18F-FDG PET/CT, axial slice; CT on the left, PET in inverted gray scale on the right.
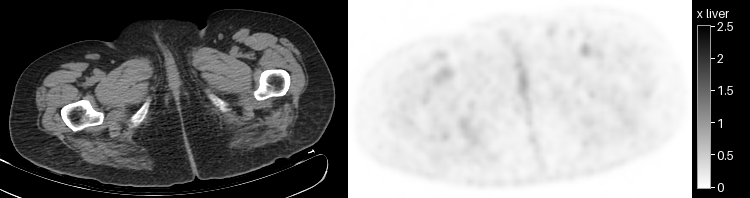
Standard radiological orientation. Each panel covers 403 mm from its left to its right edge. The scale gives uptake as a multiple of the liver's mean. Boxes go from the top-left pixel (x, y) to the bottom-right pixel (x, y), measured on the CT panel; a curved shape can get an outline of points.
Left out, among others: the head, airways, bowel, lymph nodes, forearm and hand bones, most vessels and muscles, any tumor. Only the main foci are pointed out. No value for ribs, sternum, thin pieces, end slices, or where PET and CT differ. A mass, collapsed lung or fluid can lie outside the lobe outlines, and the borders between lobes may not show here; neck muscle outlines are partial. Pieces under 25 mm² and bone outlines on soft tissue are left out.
Pelvic level.
The left gluteus maximus is at (233, 106) to (293, 148), about 0.3 x liver. Right gluteus maximus, (69, 139) to (150, 169), about 0.3 x liver. Left ischium: (209, 94) to (227, 111). The right ischium is at (130, 101) to (148, 126). Left femur (254, 70) to (290, 100): about 0.2 x liver. Right femur (61, 100) to (102, 130): about 0.2 x liver.